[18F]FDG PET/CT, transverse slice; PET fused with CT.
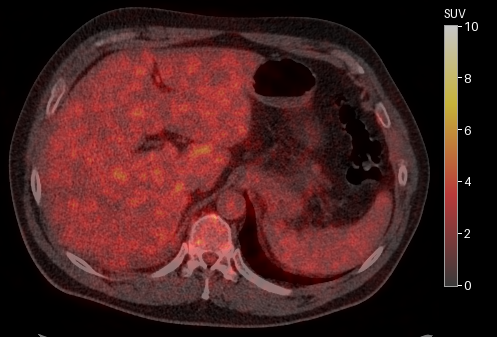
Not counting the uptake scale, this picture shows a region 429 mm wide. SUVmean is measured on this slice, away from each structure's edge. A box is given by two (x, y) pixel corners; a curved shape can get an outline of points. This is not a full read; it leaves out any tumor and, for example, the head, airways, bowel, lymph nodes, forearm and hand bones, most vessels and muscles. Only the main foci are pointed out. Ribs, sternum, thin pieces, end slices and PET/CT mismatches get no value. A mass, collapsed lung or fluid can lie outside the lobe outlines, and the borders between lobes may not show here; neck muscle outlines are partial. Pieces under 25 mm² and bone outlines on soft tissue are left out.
Lower chest and upper abdomen.
The liver is at (41, 44)-(263, 265), SUVmean about 2.8. Left lower lobe outline (246, 197) (251, 206) (250, 224) (263, 256) (288, 274) (317, 281) (311, 284) (286, 281) (263, 276) (252, 267) (244, 256) (240, 240) (248, 217): SUVmean about 0.8. Spleen, (263, 194)-(391, 274), SUVmean about 2.2. Stomach (249, 57)-(317, 108) and (243, 168)-(313, 220) and (301, 126)-(320, 145): SUVmean about 1.1. Aorta (217, 191)-(245, 219): SUVmean about 2.4. Inferior vena cava (180, 169)-(208, 191): SUVmean about 2.2. Portal and splenic vein (135, 143)-(179, 160): SUVmean about 3.0. Left deep back muscles (212, 278)-(282, 311): SUVmean about 0.7. Right deep back muscles (134, 274)-(200, 299): SUVmean about 0.8. Vertebrae (parts of two levels), (181, 215)-(237, 281) and (203, 280)-(208, 297), SUVmean about 2.8 away from the focus. Right ribs: (47, 84)-(63, 113) and (31, 168)-(39, 200) and outline (184, 244) (187, 246) (188, 251) (177, 266) (160, 276) (150, 277) (154, 272) (170, 263) and (66, 251)-(99, 274). Left ribs: (375, 103)-(390, 127) and (398, 161)-(407, 184) and (358, 246)-(384, 271) and outline (235, 250) (238, 250) (242, 262) (252, 273) (280, 288) (290, 289) (291, 293) (281, 294) (266, 290) (244, 276) (232, 259).
Focal uptake in the spine, at (212, 215)-(216, 222): peak SUV 4.8 in this picture.